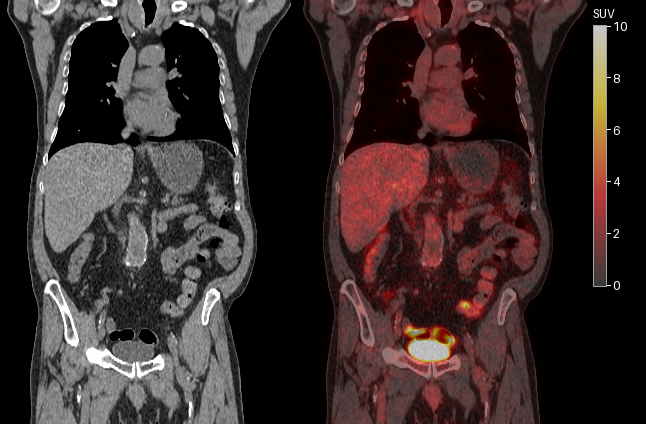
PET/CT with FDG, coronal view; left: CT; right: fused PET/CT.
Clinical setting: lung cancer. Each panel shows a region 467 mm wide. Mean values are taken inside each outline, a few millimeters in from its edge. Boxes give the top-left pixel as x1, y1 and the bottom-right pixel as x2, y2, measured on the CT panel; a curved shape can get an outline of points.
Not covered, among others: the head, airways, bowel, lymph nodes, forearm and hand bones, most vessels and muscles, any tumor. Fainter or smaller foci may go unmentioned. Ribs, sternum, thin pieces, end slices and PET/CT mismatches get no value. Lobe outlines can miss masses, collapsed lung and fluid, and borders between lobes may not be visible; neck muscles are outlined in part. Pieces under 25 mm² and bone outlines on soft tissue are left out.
The plane lies in the middle of the trunk.
Bladder, x1=112 y1=341 x2=153 y2=361, peak above the display maximum of SUV 10. The liver is at x1=45 y1=143 x2=133 y2=252, mean SUV 2.5. Lower lobe of the left lung outline 222,118 228,129 233,155 226,145 209,138 182,138 181,140 166,140 165,142 149,140 149,137 154,137 155,139 170,137 177,129 187,128 196,122 221,120: mean SUV 0.2, well below the liver. Lower lobe of the right lung x1=48 y1=111 x2=123 y2=157 and x1=128 y1=135 x2=136 y2=145: mean SUV 0.4, well below the liver. The middle lobe of the right lung is at x1=63 y1=86 x2=120 y2=113, mean SUV 0.5, well below the liver. Upper lobe of the left lung x1=161 y1=23 x2=222 y2=128: mean SUV 0.4, well below the liver. Upper lobe of the right lung x1=68 y1=21 x2=127 y2=91: mean SUV 0.4, well below the liver. Pancreas: x1=170 y1=197 x2=182 y2=203. The stomach with its contents is at x1=148 y1=141 x2=202 y2=194, mean SUV 0.8, well below the liver. Left lobe of the thyroid, x1=151 y1=0 x2=165 y2=27, mean SUV 1.5, below the liver. Right lobe of the thyroid x1=129 y1=2 x2=143 y2=27: mean SUV 1.8, below the liver. The heart muscle is at x1=153 y1=113 x2=179 y2=136, mean SUV 1.8, below the liver. The left atrium is at x1=125 y1=94 x2=167 y2=128, mean SUV 2.0, below the liver. Right atrium: x1=125 y1=120 x2=133 y2=128. The left ventricle is at x1=156 y1=114 x2=169 y2=130. The aorta is at x1=126 y1=212 x2=147 y2=265 and x1=139 y1=47 x2=164 y2=65, mean SUV 1.9, below the liver. Left external iliac artery: x1=170 y1=332 x2=176 y2=342. The right iliac artery is at x1=98 y1=311 x2=104 y2=327. Left external iliac or femoral vein at outline 169,336 175,343 176,361 178,362 179,369 181,370 179,374 176,370 173,356 168,348. Right external iliac vein at x1=98 y1=326 x2=104 y2=339. The IVC is at x1=114 y1=143 x2=129 y2=157 and x1=121 y1=126 x2=133 y2=140 and x1=112 y1=201 x2=120 y2=215 and x1=119 y1=233 x2=122 y2=241 and x1=113 y1=184 x2=120 y2=188, mean SUV 2.4, similar to the liver. The portal or splenic vein is at x1=161 y1=197 x2=168 y2=202. Pulmonary artery, x1=132 y1=69 x2=162 y2=87, mean SUV 1.7, below the liver. Right gluteus medius x1=43 y1=308 x2=52 y2=344: mean SUV 0.8. Left gluteus minimus: x1=208 y1=308 x2=217 y2=322. Right gluteus minimus, x1=51 y1=298 x2=61 y2=342, mean SUV 0.7. Left iliopsoas muscle, x1=179 y1=296 x2=207 y2=374, mean SUV 0.9. Right iliopsoas muscle, x1=64 y1=295 x2=95 y2=344 and x1=62 y1=366 x2=82 y2=384, mean SUV 0.9. Left pubis, x1=137 y1=355 x2=162 y2=376, mean SUV 1.8. Left iliac bone x1=201 y1=287 x2=219 y2=324: mean SUV 1.0. Right iliac bone outline 49,280 58,281 59,290 75,328 77,338 75,346 69,344 64,337 64,323 57,302 52,295 45,292 45,285: mean SUV 1.0. The right pelvic bone is at x1=86 y1=347 x2=134 y2=378, mean SUV 1.9. The left clavicle is at x1=171 y1=0 x2=186 y2=10, mean SUV 0.8. The right clavicle is at x1=101 y1=0 x2=115 y2=7. Left humerus: x1=247 y1=0 x2=253 y2=3. Right humerus x1=34 y1=0 x2=59 y2=14: mean SUV 0.5. Right ribs at x1=96 y1=17 x2=111 y2=20 and x1=80 y1=23 x2=89 y2=29 and x1=68 y1=36 x2=75 y2=44 and x1=64 y1=53 x2=70 y2=59 and x1=62 y1=68 x2=68 y2=76 and x1=62 y1=83 x2=67 y2=95 and x1=57 y1=103 x2=63 y2=115 and x1=51 y1=128 x2=56 y2=142 and x1=43 y1=154 x2=47 y2=164 and x1=40 y1=182 x2=42 y2=192. Left ribs at x1=180 y1=21 x2=193 y2=25 and x1=199 y1=28 x2=207 y2=37 and x1=212 y1=43 x2=219 y2=52 and x1=218 y1=58 x2=223 y2=68 and x1=219 y1=75 x2=223 y2=83 and x1=219 y1=92 x2=223 y2=102 and x1=224 y1=114 x2=229 y2=128 and x1=232 y1=143 x2=237 y2=155 and x1=234 y1=173 x2=238 y2=183.
On PET there is increased uptake at x1=109 y1=326 x2=159 y2=363, in or next to the bladder (peak above the display maximum of SUV 10).
There is also increased uptake at x1=164 y1=300 x2=174 y2=309 (SUV up to 8.1 here), outside the named organs.